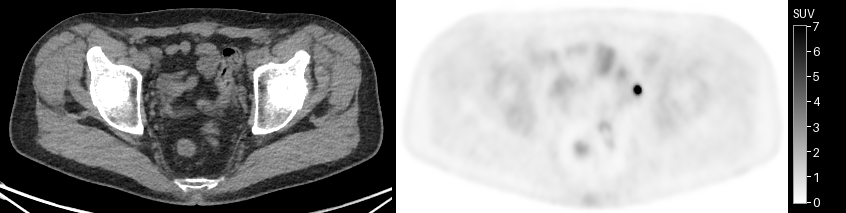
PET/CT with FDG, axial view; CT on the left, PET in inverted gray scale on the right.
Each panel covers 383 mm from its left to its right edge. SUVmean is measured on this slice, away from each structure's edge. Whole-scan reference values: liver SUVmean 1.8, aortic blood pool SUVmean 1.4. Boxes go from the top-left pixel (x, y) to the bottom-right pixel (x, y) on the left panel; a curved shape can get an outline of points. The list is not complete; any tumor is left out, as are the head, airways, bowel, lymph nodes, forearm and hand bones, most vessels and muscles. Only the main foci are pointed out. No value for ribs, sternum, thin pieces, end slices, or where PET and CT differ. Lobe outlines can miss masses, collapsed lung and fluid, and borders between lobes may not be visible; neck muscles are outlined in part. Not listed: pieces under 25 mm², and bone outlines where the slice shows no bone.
The slice passes through the pelvis.
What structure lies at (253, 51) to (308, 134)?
Left ilium and acetabulum, SUVmean 1.1.
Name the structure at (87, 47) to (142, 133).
Right ilium and acetabulum, SUVmean 1.2.
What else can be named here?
Right gluteus minimus: (66, 45) to (96, 114); SUVmean 0.8
Left external iliac or femoral artery: (260, 47) to (268, 54)
Left gluteus minimus: (301, 49) to (328, 116); SUVmean 0.8
Right external iliac artery: (129, 48) to (136, 56)
Left iliopsoas: (266, 32) to (309, 62); SUVmean 0.7
Sacrum: (175, 179) to (222, 189)
Right iliopsoas: (90, 32) to (133, 66); SUVmean 0.7
Right external iliac vein: (134, 53) to (148, 69)
Right gluteus medius: (35, 52) to (70, 120); SUVmean 0.8
Left external iliac vein: (246, 50) to (261, 66)
Left gluteus maximus: (227, 118) to (356, 188); SUVmean 0.6
Right gluteus maximus: outline (48, 117) (100, 132) (134, 150) (165, 176) (170, 188) (156, 189) (111, 169) (53, 151) (42, 142) (40, 135) (43, 120); SUVmean 0.6
Left gluteus medius: (313, 49) to (356, 126); SUVmean 0.7
There is also increased uptake at (237, 85) to (245, 94) (peak above SUV 7, the top of the scale), outside the named organs.